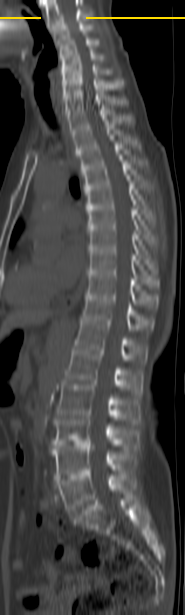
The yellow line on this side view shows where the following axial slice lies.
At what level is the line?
The line crosses the C2 vertebral body.
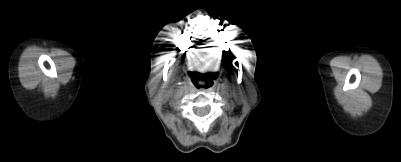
Transverse CT slice, soft-tissue window.
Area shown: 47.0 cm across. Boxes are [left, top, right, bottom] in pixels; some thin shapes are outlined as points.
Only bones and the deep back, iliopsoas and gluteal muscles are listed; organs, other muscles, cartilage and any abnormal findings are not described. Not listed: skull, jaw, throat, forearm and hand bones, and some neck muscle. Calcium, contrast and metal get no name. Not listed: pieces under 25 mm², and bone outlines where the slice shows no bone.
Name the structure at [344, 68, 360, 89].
Left humerus.
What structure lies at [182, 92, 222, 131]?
C2 vertebra.
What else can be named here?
Right humerus: [38, 55, 55, 76]